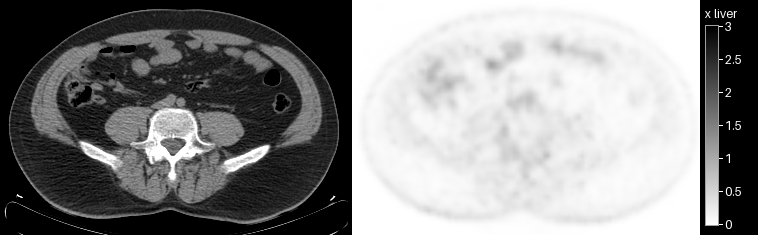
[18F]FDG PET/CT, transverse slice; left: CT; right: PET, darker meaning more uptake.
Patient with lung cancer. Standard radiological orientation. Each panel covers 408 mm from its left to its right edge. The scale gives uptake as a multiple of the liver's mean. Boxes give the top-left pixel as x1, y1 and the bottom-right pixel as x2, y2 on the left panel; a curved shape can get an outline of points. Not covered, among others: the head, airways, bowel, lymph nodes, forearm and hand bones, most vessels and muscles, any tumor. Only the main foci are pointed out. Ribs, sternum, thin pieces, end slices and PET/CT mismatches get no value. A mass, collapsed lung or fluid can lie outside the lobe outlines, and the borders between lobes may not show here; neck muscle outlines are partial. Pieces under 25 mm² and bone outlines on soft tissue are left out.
Lower abdomen, at the iliac crests.
Structures:
- Left common iliac artery: x1=176 y1=98 x2=184 y2=106
- Right common iliac artery: x1=165 y1=94 x2=175 y2=104
- Right common iliac vein: x1=156 y1=103 x2=162 y2=107
- Left paraspinal muscles: x1=179 y1=159 x2=224 y2=200; about 0.3 x liver
- Right paraspinal muscles: x1=120 y1=156 x2=167 y2=199; about 0.3 x liver
- Left psoas muscle: x1=199 y1=112 x2=239 y2=144; about 0.3 x liver
- Right psoas muscle: x1=107 y1=107 x2=148 y2=142; about 0.3 x liver
- Left iliac bone: x1=224 y1=146 x2=268 y2=171
- Right iliac bone: outline 80,142 114,156 120,162 119,165 113,167 86,154
- Vertebrae (parts of two levels): outline 168,109 188,112 196,125 197,137 202,142 213,145 210,149 193,155 182,155 174,163 172,178 169,176 171,164 163,154 155,153 151,162 143,148 131,144 145,141 152,119 158,112 and x1=155 y1=153 x2=160 y2=159; about 0.3 x liver